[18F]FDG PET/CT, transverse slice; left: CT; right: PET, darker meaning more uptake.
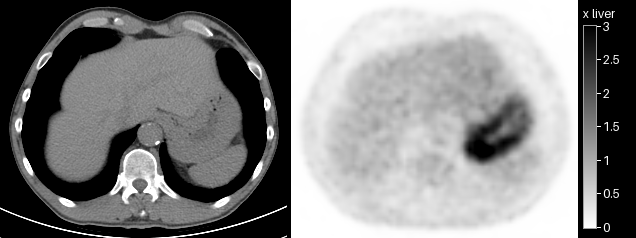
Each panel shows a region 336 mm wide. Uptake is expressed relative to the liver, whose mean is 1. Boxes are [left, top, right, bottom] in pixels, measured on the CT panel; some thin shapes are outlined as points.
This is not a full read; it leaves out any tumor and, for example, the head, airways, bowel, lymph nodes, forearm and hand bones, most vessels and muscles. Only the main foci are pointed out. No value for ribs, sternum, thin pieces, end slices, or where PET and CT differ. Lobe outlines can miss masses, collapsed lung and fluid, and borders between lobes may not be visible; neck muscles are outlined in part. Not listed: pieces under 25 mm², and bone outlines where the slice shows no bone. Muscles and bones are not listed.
Lower chest and upper abdomen.
Outlined structures:
Liver: [56, 36, 217, 174]; here 1.0 times the whole liver's mean
Lower lobe of the left lung: outline 218,52 236,52 258,80 263,100 265,141 262,155 244,184 217,200 201,201 181,195 166,182 160,147 164,143 173,169 184,182 196,187 222,187 236,178 245,167 248,148 243,135 243,110 238,97 220,73 216,56; about 0.3 x liver
Lower lobe of the right lung: outline 68,54 80,55 60,83 58,108 46,118 43,143 46,167 67,182 85,182 104,169 114,139 137,125 135,137 119,152 113,186 101,195 86,200 68,199 47,187 29,163 22,138 23,118 38,73 51,57; about 0.3 x liver
Middle lobe of the right lung: [53, 28, 118, 56]; about 0.2 x liver
Upper lobe of the left lung: [219, 50, 235, 51]
Spleen: [190, 146, 242, 183]; about 0.9 x liver
Stomach with its contents: [164, 91, 237, 164]; about 2.0 x liver away from the focus; in or next to it: peak above the display maximum of 3 x liver
Aorta: [137, 123, 163, 145]; about 0.7 x liver
IVC: [120, 107, 132, 118]
There is a focus of increased uptake over the stomach with its contents (peak above the display maximum of 3 x liver), at [174, 132, 217, 161].